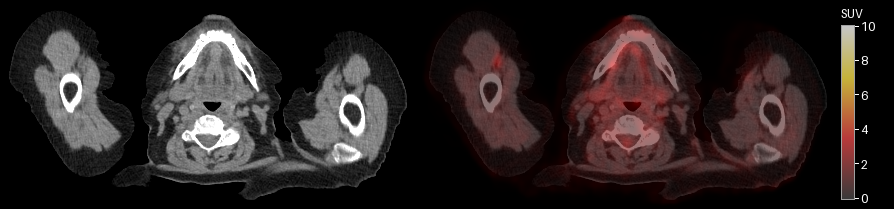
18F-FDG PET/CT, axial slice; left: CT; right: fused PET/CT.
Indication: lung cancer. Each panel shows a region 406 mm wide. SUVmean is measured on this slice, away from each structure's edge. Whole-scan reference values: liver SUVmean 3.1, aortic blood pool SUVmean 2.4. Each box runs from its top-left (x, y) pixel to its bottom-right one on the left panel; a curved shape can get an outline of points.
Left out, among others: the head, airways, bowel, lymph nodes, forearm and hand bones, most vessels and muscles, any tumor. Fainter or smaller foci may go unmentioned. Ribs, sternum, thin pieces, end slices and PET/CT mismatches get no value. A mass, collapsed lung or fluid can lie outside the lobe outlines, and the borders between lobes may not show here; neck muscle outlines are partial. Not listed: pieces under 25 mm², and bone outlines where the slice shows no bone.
Level of the middle cervical spine.
On this slice:
- Left humerus: (340, 94) to (364, 136); SUVmean 0.6
- Right humerus: (60, 73) to (81, 112); SUVmean 0.6
- Left scapula: (335, 144) to (360, 160)
- Cervical vertebrae (parts of two levels): (199, 115) to (218, 130) and outline (219, 121) (222, 123) (222, 131) (232, 130) (237, 135) (232, 143) (208, 151) (194, 140) (182, 138) (184, 131) (194, 130) (195, 123) (209, 131)